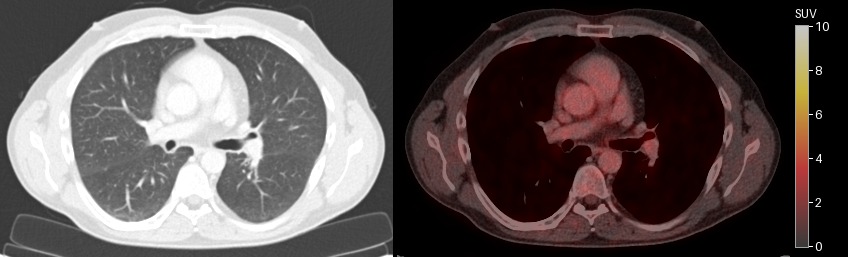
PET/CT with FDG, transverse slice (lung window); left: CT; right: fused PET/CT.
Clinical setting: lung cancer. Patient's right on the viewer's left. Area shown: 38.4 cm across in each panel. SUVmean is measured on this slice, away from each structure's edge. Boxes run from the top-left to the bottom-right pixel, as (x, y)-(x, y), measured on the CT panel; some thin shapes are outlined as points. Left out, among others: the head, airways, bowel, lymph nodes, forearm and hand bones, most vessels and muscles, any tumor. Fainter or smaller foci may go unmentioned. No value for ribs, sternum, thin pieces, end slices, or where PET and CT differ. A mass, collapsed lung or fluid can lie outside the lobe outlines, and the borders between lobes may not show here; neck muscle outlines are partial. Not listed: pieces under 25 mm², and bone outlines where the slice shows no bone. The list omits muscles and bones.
Chest.
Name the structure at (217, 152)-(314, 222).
Left lower lobe, SUVmean 0.6.
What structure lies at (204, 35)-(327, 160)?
Left upper lobe, SUVmean 0.5.
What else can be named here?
Right lower lobe: (81, 146)-(193, 220); SUVmean 0.6
Right upper lobe: (71, 37)-(194, 174); SUVmean 0.5
Aorta: (166, 84)-(196, 114) and (201, 149)-(225, 173); SUVmean 2.0
Pulmonary artery: (151, 120)-(197, 142) and (248, 141)-(260, 157); SUVmean 1.9
Right atrium: (158, 84)-(163, 94)
Main pulmonary artery: (180, 54)-(220, 105); SUVmean 1.7